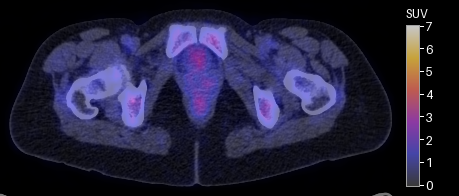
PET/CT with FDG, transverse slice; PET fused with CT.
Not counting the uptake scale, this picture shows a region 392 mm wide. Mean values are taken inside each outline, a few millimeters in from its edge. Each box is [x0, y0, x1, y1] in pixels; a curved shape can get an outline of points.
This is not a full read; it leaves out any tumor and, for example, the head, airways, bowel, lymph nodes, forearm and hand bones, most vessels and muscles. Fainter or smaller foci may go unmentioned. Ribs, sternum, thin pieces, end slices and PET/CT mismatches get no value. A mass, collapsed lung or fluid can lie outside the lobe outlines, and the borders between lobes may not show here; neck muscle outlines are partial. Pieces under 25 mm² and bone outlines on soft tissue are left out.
Pelvic level.
The urinary bladder is at [185, 47, 210, 64], peak SUV 3.1 in this picture. Right femoral artery at [121, 34, 129, 44]. Right femoral vein: [130, 39, 137, 44]. The left gluteus maximus is at [227, 117, 329, 156], SUVmean 0.5. The right gluteus maximus is at [64, 117, 169, 152], SUVmean 0.5. Left iliopsoas, [278, 45, 303, 65], SUVmean 0.7. Right iliopsoas, [92, 40, 120, 64], SUVmean 0.8. The left ischium is at [253, 86, 279, 127], SUVmean 1.8. Left pubic bone, [199, 26, 228, 59], SUVmean 2.0. The right acetabulum and ischium are at [119, 80, 146, 125], SUVmean 1.7. Right pubic bone, [166, 25, 195, 56], SUVmean 1.7. Left femur, [284, 69, 335, 114], SUVmean 1.1. Right femur, [66, 65, 129, 118], SUVmean 1.0.